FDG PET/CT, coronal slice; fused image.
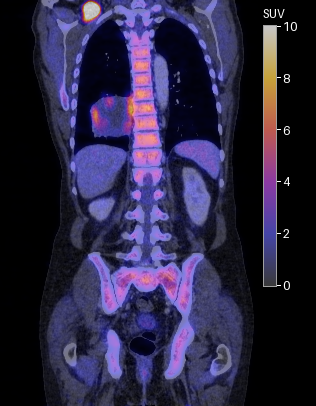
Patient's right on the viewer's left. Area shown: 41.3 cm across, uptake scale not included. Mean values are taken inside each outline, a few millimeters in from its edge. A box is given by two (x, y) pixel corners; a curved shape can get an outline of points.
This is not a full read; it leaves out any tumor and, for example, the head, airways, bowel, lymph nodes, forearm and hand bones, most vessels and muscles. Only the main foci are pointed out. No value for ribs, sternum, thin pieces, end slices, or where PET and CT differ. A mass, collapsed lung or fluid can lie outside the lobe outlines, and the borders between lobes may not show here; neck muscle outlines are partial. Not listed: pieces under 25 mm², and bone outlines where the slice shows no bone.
The plane lies in the back part of the trunk.
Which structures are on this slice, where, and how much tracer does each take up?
| Structure | Location | Uptake |
|---|---|---|
| left kidney | (182, 166)-(209, 225) | SUVmean 1.6, similar to the liver |
| right kidney | (88, 197)-(114, 221) | SUVmean 1.6, similar to the liver |
| liver | (76, 144)-(125, 198) | SUVmean 1.8 |
| left lower lobe | (165, 56)-(219, 153) | SUVmean 0.4, well below the liver |
| right lower lobe | outline (128, 70) (129, 90) (106, 89) (88, 107) (90, 131) (98, 137) (123, 137) (126, 135) (126, 150) (122, 146) (98, 142) (80, 146) (74, 151) (79, 91) (101, 85) (119, 77) | SUVmean 0.4, well below the liver |
| left upper lobe | (156, 18)-(202, 56) | SUVmean 0.4, well below the liver |
| right upper lobe | (78, 20)-(128, 90) | SUVmean 0.4, well below the liver |
| spleen | (174, 140)-(219, 178) | SUVmean 2.5, above the liver |
| aorta | (154, 54)-(169, 110) | SUVmean 1.5, below the liver |
| left deep back muscles | (146, 0)-(157, 4) | - |
| right deep back muscles | (116, 0)-(130, 4) | - |
| left gluteus maximus | (229, 307)-(239, 344) and (206, 388)-(222, 405) | SUVmean 0.5 |
| right gluteus maximus | (49, 300)-(70, 348) and (57, 362)-(84, 405) | SUVmean 0.7 |
| left gluteus medius | (195, 261)-(232, 343) | SUVmean 0.8 |
| right gluteus medius | (72, 259)-(98, 314) | SUVmean 0.7 |
| left hip bone | outline (194, 252) (203, 254) (193, 271) (190, 309) (187, 317) (194, 332) (194, 337) (184, 349) (184, 361) (180, 372) (174, 378) (166, 378) (163, 373) (170, 363) (172, 342) (182, 320) (182, 315) (174, 303) (182, 281) (182, 264) | SUVmean 3.3 |
| right ilium | outline (90, 252) (98, 252) (101, 262) (108, 269) (109, 281) (118, 305) (108, 314) (102, 310) (101, 282) (95, 265) (88, 258) | SUVmean 3.3 |
| right hip bone | (105, 329)-(120, 378) | SUVmean 2.6 |
| sacrum | (110, 262)-(181, 304) | SUVmean 4.0 |
| left femur | (210, 344)-(230, 374) | SUVmean 0.7 |
| right femur | (63, 343)-(75, 365) | - |
| left scapula | outline (211, 0) (216, 0) (210, 17) (221, 64) (222, 75) (220, 79) (218, 77) (220, 61) (212, 28) (207, 23) (207, 17) (196, 10) (196, 7) (204, 9) | SUVmean 1.5 |
| right scapula | outline (57, 19) (65, 22) (76, 22) (66, 32) (64, 38) (64, 90) (68, 101) (67, 109) (63, 108) (60, 100) (64, 46) (63, 33) (57, 23) and (42, 0)-(57, 6) | SUVmean 2.3 |
| vertebrae (parts of 17 levels) | (130, 0)-(145, 8) and (138, 4)-(160, 17) and (115, 5)-(136, 17) and (125, 17)-(133, 25) and (143, 17)-(150, 25) and (129, 30)-(150, 44) and (130, 45)-(150, 57) and (131, 58)-(150, 71) and (132, 72)-(150, 86) and (132, 87)-(153, 100) and (133, 101)-(155, 115) and (133, 115)-(157, 130) and (133, 132)-(160, 146) and (133, 149)-(161, 165) and (132, 167)-(161, 185) and (132, 190)-(139, 199) and (154, 190)-(162, 198) and (125, 205)-(143, 221) and (151, 205)-(167, 221) and (123, 225)-(142, 241) and (151, 226)-(169, 242) and (116, 246)-(141, 259) and (151, 246)-(175, 259) | SUVmean 4.2 away from the foci |
| right ribs | (96, 9)-(111, 23) and (116, 19)-(122, 24) and (124, 31)-(128, 38) and (82, 35)-(87, 44) and (76, 54)-(80, 62) and (74, 69)-(77, 77) and (72, 84)-(76, 93) and (72, 100)-(75, 109) and (71, 117)-(73, 126) and (70, 137)-(73, 148) and (71, 162)-(73, 171) and (72, 187)-(75, 193) | - |
| left ribs | (154, 16)-(162, 21) and (188, 24)-(197, 32) and (149, 29)-(153, 36) and (199, 39)-(205, 48) and (205, 56)-(209, 62) and (210, 69)-(214, 77) and (213, 85)-(216, 93) and (217, 102)-(220, 112) and (218, 124)-(221, 133) and (220, 151)-(223, 160) and (220, 179)-(223, 186) | - |
Focal uptake in the lower neck, right of the midline, next to a right rib, at (81, 0)-(101, 23): peak above SUV 10, the top of the scale. Increased uptake in the chest, near the midline, next to the spine covers (123, 88)-(158, 133) (peak SUV 7.9 in this picture). A focus of increased uptake lies in the chest, right of the midline, next to the right lower lobe, at (90, 105)-(107, 131); peak SUV 7.1 in this picture. There is a focus of increased uptake at the edge of the spine (peak SUV 6.1 in this picture), at (133, 60)-(150, 83). Focal uptake at the edge of the spine, at (131, 44)-(150, 58): peak SUV 5.6 in this picture. There is a focus of increased uptake in the chest, right of the midline (peak SUV 4.8 in this picture), at (103, 96)-(113, 108). At the edge of a vertebra, degenerative change or muscle can take up FDG; infection, inflammation or a tumor can look the same.